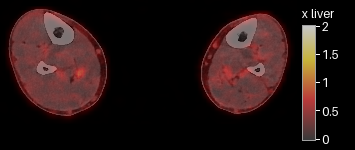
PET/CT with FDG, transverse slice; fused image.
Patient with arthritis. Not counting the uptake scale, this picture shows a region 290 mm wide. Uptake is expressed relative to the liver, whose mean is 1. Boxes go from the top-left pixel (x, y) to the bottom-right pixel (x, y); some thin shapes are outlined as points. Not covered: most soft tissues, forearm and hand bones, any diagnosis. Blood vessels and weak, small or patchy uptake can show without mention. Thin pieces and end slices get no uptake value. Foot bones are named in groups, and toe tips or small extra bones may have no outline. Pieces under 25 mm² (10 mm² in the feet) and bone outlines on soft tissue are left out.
The slice passes through the lower legs.
The left fibula is at (249, 63) to (265, 76). The right fibula is at (36, 62) to (55, 74). Left tibia, (226, 17) to (257, 48), about 0.1 x liver. Right tibia, (43, 12) to (73, 45), about 0.1 x liver.